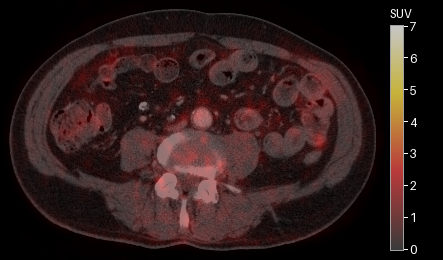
PET/CT with FDG, axial view; fused image.
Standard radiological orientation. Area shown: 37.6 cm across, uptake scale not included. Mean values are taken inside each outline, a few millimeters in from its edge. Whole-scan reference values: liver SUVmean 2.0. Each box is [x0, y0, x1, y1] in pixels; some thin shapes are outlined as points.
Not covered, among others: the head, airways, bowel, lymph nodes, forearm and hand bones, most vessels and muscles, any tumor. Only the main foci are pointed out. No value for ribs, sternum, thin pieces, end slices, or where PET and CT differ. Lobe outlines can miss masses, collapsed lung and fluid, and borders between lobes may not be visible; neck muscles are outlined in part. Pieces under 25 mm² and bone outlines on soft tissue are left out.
Abdominal level.
| Structure | Location | Uptake |
|---|---|---|
| aorta | [191, 107, 212, 126] | SUVmean about 1.4, below the liver |
| left deep back muscles | [193, 195, 260, 239] | SUVmean about 0.6 |
| right deep back muscles | [110, 186, 177, 236] | SUVmean about 0.6 |
| left psoas | [224, 132, 257, 177] | SUVmean about 0.7 |
| right psoas | [122, 129, 157, 169] | SUVmean about 0.6 |
| vertebrae (parts of two levels) | [158, 135, 178, 162] and outline 176,166 214,167 217,202 211,200 210,192 204,186 199,186 208,179 206,176 185,173 176,169 and [155, 174, 175, 194] and [159, 184, 177, 197] and [225, 184, 240, 193] and [196, 189, 209, 202] and [179, 201, 187, 225] | - |